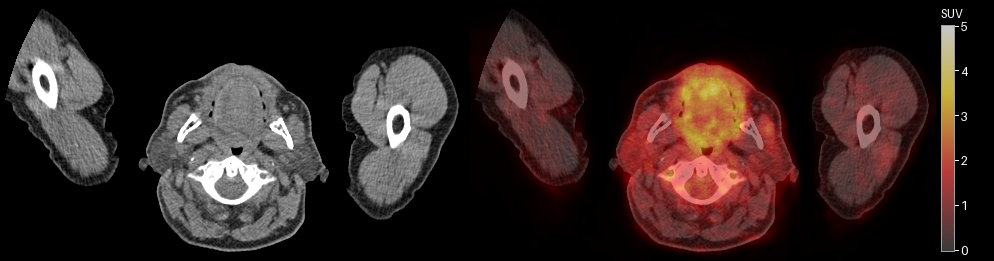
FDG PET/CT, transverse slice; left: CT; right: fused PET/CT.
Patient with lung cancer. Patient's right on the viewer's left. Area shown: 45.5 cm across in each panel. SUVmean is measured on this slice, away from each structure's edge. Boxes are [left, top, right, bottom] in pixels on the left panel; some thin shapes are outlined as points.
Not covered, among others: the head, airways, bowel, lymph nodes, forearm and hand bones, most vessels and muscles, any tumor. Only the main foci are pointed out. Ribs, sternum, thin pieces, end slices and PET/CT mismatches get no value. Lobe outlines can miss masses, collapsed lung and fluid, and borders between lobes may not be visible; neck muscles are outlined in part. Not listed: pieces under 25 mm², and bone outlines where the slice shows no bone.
Level of the upper cervical spine.
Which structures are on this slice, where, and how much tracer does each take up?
| Structure | Location | Uptake |
|---|---|---|
| left humerus | [387, 104, 409, 148] | SUVmean 0.7 |
| right humerus | [32, 59, 57, 108] | SUVmean 0.6 |
| cervical vertebrae (parts of two levels) | outline 231,156 248,166 254,164 265,170 267,172 259,173 261,180 268,175 274,179 263,183 242,202 224,203 214,199 200,180 189,175 202,176 201,166 and [226, 164, 236, 175] | SUVmean 1.7 |